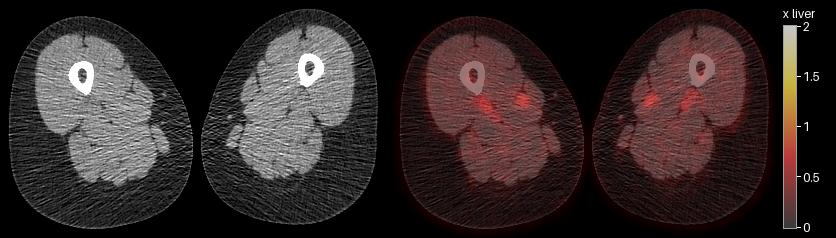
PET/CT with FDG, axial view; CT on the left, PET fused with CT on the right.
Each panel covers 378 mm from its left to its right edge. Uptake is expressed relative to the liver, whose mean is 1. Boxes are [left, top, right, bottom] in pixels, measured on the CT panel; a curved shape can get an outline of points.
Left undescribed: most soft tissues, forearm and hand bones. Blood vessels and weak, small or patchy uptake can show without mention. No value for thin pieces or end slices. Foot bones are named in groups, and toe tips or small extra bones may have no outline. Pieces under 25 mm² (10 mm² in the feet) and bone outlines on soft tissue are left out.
Thigh level.
Left femur [297, 53, 323, 86]: mean uptake 0.2 times the liver's. The right femur is at [68, 60, 93, 94], mean uptake 0.3 times the liver's.